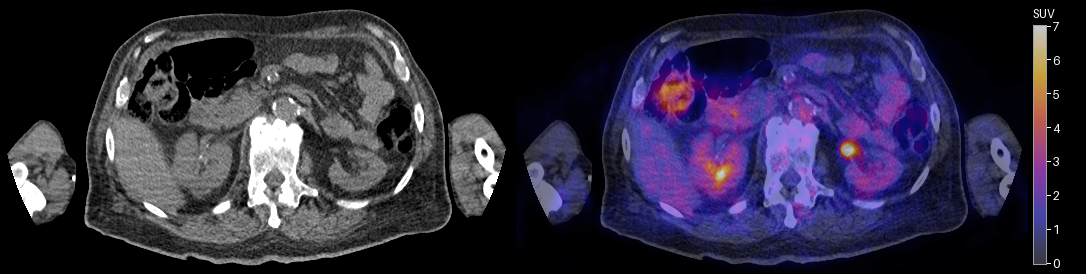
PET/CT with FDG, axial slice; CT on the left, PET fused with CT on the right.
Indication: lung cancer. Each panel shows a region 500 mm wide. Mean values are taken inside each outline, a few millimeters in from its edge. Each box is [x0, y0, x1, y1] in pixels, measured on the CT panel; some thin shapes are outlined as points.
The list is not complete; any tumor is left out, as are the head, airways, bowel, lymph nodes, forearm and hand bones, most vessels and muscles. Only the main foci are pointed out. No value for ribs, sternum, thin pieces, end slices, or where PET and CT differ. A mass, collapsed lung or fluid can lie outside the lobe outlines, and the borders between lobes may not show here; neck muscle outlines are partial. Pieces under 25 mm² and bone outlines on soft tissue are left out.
The slice passes through the abdomen.
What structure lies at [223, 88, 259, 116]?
Pancreas, SUVmean about 1.7, similar to the liver.
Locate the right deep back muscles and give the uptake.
At [189, 208, 265, 239]; SUVmean about 1.1.
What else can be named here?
Right ribs: [117, 90, 126, 103] and [106, 128, 113, 159] and [143, 201, 165, 216] and [212, 201, 230, 213]
Left ribs: [415, 103, 422, 130] and [395, 166, 413, 193] and [338, 200, 368, 207]
Aorta: [272, 97, 297, 119]; SUVmean about 2.5, above the liver
Right kidney: [171, 132, 231, 196]; SUVmean about 3.3, above the liver
Left psoas: [303, 154, 310, 173]
Liver: [115, 118, 183, 208]; SUVmean about 2.0
Left kidney: [328, 149, 387, 190]; SUVmean about 2.5, above the liver
Inferior vena cava: [232, 109, 253, 122]
Vertebrae (parts of two levels): [248, 124, 316, 207] and [280, 191, 290, 204] and [257, 192, 268, 202] and [269, 205, 279, 227]; SUVmean about 1.7
Left deep back muscles: [283, 198, 347, 239]; SUVmean about 0.9
Increased uptake in or close to the right kidney lies at [190, 162, 215, 186]; peak over SUV 7, where the scale ends.
There is increased uptake outside the named organs at [144, 82, 168, 110] (peak SUV 5.2 in this picture). Uptake is also increased at [324, 141, 342, 157] (peak over SUV 7, where the scale ends).